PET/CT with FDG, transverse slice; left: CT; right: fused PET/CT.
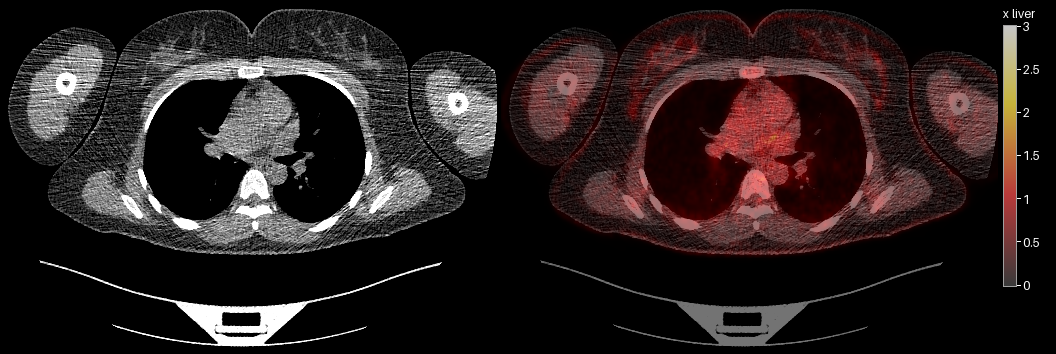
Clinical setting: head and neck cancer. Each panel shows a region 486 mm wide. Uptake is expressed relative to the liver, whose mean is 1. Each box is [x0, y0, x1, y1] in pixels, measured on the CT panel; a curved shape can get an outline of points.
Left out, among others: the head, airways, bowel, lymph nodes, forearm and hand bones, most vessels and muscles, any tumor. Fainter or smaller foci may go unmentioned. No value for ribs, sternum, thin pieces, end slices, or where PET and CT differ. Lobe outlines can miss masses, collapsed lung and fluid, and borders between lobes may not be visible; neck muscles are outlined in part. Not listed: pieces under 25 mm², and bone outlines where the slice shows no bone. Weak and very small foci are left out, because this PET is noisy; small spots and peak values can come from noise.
Thoracic level.
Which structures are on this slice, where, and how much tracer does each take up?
| Structure | Location | Uptake |
|---|---|---|
| lower lobe of the left lung | [272, 170, 352, 221] | about 0.3 x liver |
| lower lobe of the right lung | [160, 162, 245, 219] | about 0.3 x liver |
| upper lobe of the left lung | [267, 78, 363, 190] | about 0.2 x liver |
| upper lobe of the right lung | [144, 82, 243, 201] | about 0.2 x liver |
| aorta | [232, 111, 257, 133] and [266, 164, 286, 184] | about 0.9 x liver |
| pulmonary trunk | [259, 88, 289, 127] | about 0.8 x liver |
| pulmonary artery | [211, 138, 260, 154] and [299, 165, 306, 171] | about 0.9 x liver |
| left paraspinal muscles | [261, 215, 292, 236] | about 0.3 x liver |
| right paraspinal muscles | [216, 215, 250, 234] | about 0.3 x liver |
| left humerus | [447, 92, 468, 113] | about 0.3 x liver |
| right humerus | [55, 72, 75, 95] | about 0.4 x liver |
| left scapula | [370, 187, 391, 212] | - |
| right scapula | [122, 196, 141, 217] | - |
| sternum | [238, 66, 263, 78] | - |
| vertebrae (parts of two levels) | [240, 171, 267, 198] and [237, 206, 270, 217] and [253, 222, 256, 228] | about 0.9 x liver |
| right ribs | [145, 92, 170, 130] and [139, 169, 146, 186] and [150, 195, 160, 211] and [174, 218, 200, 228] | - |
| left ribs | [318, 74, 353, 102] and [365, 152, 370, 174] and [349, 191, 360, 207] and [310, 216, 337, 231] | - |